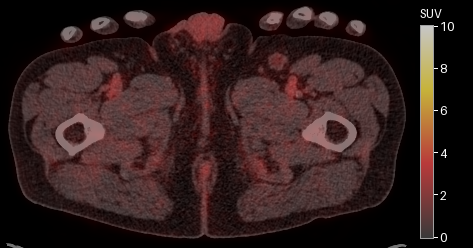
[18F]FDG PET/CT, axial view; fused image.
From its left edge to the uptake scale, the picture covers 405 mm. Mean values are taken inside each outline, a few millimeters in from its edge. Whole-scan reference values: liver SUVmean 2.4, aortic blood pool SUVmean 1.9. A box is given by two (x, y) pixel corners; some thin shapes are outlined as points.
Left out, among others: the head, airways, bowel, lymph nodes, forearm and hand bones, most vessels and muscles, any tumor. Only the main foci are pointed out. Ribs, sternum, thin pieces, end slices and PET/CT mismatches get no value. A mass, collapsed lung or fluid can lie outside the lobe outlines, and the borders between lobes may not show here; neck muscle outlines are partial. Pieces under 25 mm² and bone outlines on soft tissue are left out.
Level of the upper thighs, below the pelvic bones.
Left gluteus maximus, (240, 162)-(359, 218), SUVmean 0.7. The right gluteus maximus is at (54, 165)-(168, 217), SUVmean 0.8. Left femur, (302, 112)-(356, 151), SUVmean 0.9. Right femur (56, 113)-(105, 154): SUVmean 0.9.